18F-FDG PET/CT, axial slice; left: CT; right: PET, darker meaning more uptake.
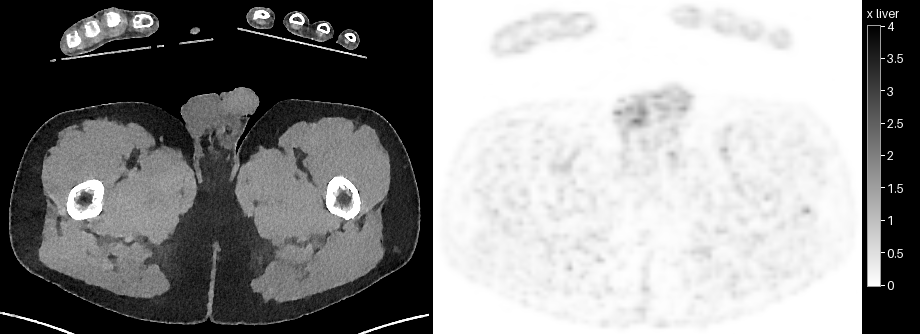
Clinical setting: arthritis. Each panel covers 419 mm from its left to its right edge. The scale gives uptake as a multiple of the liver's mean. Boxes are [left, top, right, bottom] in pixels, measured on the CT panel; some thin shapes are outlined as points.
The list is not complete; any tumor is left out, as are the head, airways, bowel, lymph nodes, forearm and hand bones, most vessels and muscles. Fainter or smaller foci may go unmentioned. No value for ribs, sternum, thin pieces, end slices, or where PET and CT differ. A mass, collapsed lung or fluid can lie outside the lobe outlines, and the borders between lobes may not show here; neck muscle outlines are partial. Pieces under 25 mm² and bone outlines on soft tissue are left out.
Level of the upper thighs, below the pelvic bones.
Structures:
Left gluteus maximus: [258, 224, 378, 298]; mean uptake 0.2 times the liver's
Right gluteus maximus: [45, 225, 163, 295]; mean uptake 0.2 times the liver's
Left femur: [326, 175, 361, 219]; mean uptake 0.3 times the liver's
Right femur: [67, 178, 104, 219]; mean uptake 0.3 times the liver's